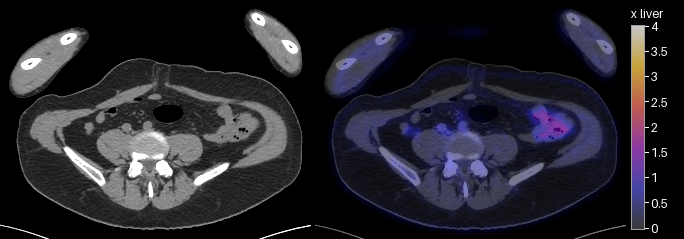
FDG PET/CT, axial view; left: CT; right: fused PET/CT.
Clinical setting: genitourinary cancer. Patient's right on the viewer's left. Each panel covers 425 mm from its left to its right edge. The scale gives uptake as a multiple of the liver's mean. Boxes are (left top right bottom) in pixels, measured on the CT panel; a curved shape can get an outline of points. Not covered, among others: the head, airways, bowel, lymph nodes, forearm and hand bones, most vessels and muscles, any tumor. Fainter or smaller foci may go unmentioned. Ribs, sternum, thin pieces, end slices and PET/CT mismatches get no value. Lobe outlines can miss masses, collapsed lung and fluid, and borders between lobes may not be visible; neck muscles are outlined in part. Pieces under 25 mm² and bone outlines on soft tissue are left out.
Level of the iliac crests.
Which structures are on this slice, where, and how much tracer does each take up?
| Structure | Location | Uptake |
|---|---|---|
| left common iliac artery | (143 121 151 127) | - |
| right common iliac artery | (122 123 130 131) | - |
| left common iliac vein | (143 127 150 129) | - |
| right common iliac vein | (131 130 133 134) | - |
| left deep back muscles | (157 176 193 207) | mean uptake 0.2 times the liver's |
| right deep back muscles | (106 175 146 207) | mean uptake 0.2 times the liver's |
| right gluteus medius | (78 168 88 177) | - |
| left psoas | (170 135 201 161) | mean uptake 0.2 times the liver's |
| right psoas | (99 130 128 161) | mean uptake 0.3 times the liver's |
| left ilium | outline 225,163 227,163 227,167 223,171 201,183 195,183 199,175 | mean uptake 0.2 times the liver's |
| right ilium | outline 65,148 98,170 104,182 100,184 77,165 67,154 | mean uptake 0.5 times the liver's |
| vertebrae (parts of two levels) | (149 133 164 141) and (128 153 145 175) and (157 161 171 174) and (158 168 168 175) and (133 169 140 177) and (148 182 152 196) | - |